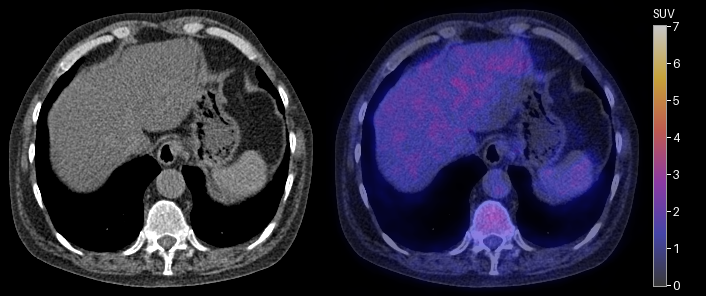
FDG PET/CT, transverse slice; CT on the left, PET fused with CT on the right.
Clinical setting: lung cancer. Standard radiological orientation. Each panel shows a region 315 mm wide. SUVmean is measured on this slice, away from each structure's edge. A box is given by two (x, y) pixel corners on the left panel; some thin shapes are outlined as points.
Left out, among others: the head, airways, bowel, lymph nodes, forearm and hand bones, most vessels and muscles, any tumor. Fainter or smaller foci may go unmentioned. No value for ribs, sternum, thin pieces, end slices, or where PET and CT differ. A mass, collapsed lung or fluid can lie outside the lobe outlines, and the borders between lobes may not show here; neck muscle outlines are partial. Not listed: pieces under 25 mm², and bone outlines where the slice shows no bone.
Lower chest and upper abdomen.
On this slice:
Liver: (46, 38)-(201, 192); SUVmean about 1.6
Left lower lobe: outline (288, 147) (287, 175) (272, 219) (252, 237) (235, 245) (212, 245) (200, 239) (192, 228) (194, 200) (182, 170) (185, 167) (199, 170) (202, 176) (199, 189) (209, 203) (236, 209) (255, 200) (273, 185) and (277, 98)-(282, 109); SUVmean about 0.4, well below the liver
Right lower lobe: outline (52, 87) (59, 91) (45, 110) (45, 160) (51, 177) (66, 193) (82, 198) (99, 196) (106, 191) (117, 170) (126, 164) (145, 156) (155, 159) (158, 164) (159, 171) (142, 190) (141, 228) (121, 248) (110, 251) (83, 248) (66, 239) (52, 223) (35, 168) (37, 121); SUVmean about 0.3, well below the liver
Right middle lobe: (54, 61)-(79, 88)
Left upper lobe: (257, 67)-(279, 98)
Spleen: (211, 150)-(267, 202); SUVmean about 1.5, similar to the liver
Stomach: (183, 86)-(241, 169); SUVmean about 0.7, below the liver
Aorta: (156, 169)-(185, 197); SUVmean about 1.3, below the liver
Inferior vena cava: (125, 143)-(141, 154)
Left deep back muscles: (174, 253)-(227, 274); SUVmean about 0.9
Right deep back muscles: (108, 256)-(162, 272); SUVmean about 0.9
Vertebrae (parts of two levels): (143, 201)-(193, 257) and (163, 253)-(171, 274); SUVmean about 2.1
Right ribs: (60, 63)-(68, 71) and (32, 101)-(41, 120) and (29, 143)-(33, 160) and (34, 184)-(41, 206) and (122, 231)-(145, 254) and (55, 232)-(81, 254)
Left ribs: (279, 86)-(287, 105) and (289, 132)-(295, 151) and (285, 173)-(293, 199) and (249, 223)-(275, 248) and (188, 230)-(208, 251)